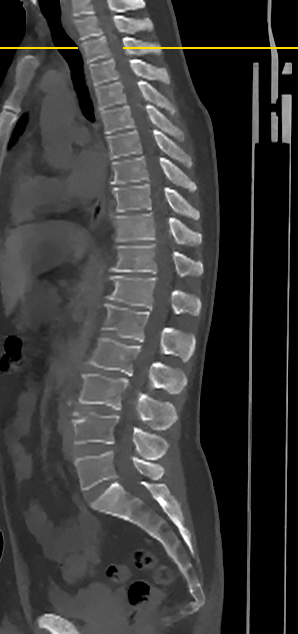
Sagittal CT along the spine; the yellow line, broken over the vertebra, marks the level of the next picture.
The line crosses the T3 vertebral body.
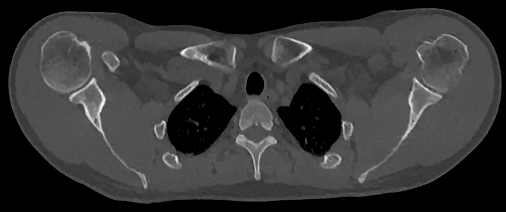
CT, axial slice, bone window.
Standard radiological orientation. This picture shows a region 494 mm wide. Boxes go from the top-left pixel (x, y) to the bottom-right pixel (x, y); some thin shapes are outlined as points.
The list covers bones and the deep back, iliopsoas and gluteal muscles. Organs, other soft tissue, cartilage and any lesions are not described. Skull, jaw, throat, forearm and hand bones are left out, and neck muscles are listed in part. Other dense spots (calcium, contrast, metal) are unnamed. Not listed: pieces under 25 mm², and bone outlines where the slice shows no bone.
T3: (238, 101) to (272, 129) and outline (236, 138) (245, 138) (255, 144) (266, 138) (275, 139) (275, 143) (267, 146) (260, 155) (258, 180) (255, 178) (252, 156) (243, 146) (236, 143). Left rib 1: (309, 71) to (336, 97). The left rib 2 is at (342, 121) to (353, 138). Left rib 3 at (319, 153) to (341, 167). Right rib 1 at (174, 79) to (198, 101). Right rib 2: (154, 121) to (165, 138). Right rib 3 at (161, 153) to (182, 167). The left clavicle is at (272, 37) to (311, 65). The right clavicle is at (183, 41) to (235, 71). Left humerus at (418, 34) to (467, 92). Right humerus: (40, 30) to (91, 94). The left scapula is at outline (415, 77) (443, 93) (441, 99) (424, 110) (412, 131) (387, 161) (370, 171) (364, 181) (359, 180) (362, 173) (380, 164) (401, 142) (410, 119) (408, 95). The right scapula is at outline (90, 77) (96, 78) (105, 95) (100, 123) (106, 142) (127, 167) (143, 175) (145, 188) (137, 173) (127, 169) (110, 152) (103, 136) (84, 114) (83, 107) (67, 99) (69, 93) (83, 86) and (103, 52) to (117, 68). Left paraspinal muscles: (262, 148) to (291, 177). Right paraspinal muscles at (215, 148) to (250, 178).